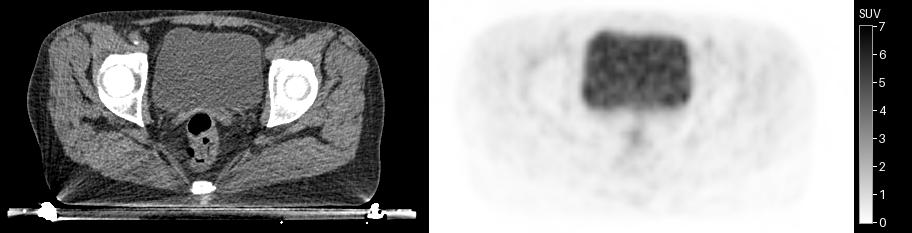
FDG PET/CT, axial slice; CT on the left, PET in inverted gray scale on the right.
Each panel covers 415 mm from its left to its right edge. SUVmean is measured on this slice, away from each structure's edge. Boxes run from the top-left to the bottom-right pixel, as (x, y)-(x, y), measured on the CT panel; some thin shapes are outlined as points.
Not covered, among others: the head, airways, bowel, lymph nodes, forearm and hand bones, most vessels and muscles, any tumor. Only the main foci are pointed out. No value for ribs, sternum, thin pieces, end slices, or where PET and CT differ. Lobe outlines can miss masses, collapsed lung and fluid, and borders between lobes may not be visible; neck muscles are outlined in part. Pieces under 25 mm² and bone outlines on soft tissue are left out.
Pelvic level.
| Structure | Location | Uptake |
|---|---|---|
| bladder | (155, 28)-(260, 106) | SUV up to 5.8 here |
| left external iliac or femoral artery | (275, 38)-(285, 48) | - |
| right external iliac or femoral artery | (129, 33)-(138, 43) | - |
| left external iliac or femoral vein | (266, 46)-(275, 57) | - |
| right external iliac or femoral vein | (138, 41)-(148, 51) | - |
| left gluteus maximus | (229, 104)-(360, 189) | mean SUV 0.5 |
| right gluteus maximus | outline (53, 95) (82, 123) (102, 132) (126, 136) (148, 150) (171, 170) (174, 185) (161, 188) (122, 179) (73, 157) (53, 123) (50, 112) | mean SUV 0.5 |
| left gluteus medius | (324, 53)-(362, 126) | mean SUV 0.8 |
| right gluteus medius | (50, 41)-(88, 115) | mean SUV 0.7 |
| left gluteus minimus | outline (330, 53) (337, 56) (337, 79) (318, 117) (309, 120) (313, 103) (323, 85) | mean SUV 0.9 |
| right gluteus minimus | (73, 47)-(100, 105) | mean SUV 0.8 |
| left iliopsoas muscle | (278, 33)-(325, 59) | mean SUV 0.8 |
| right iliopsoas muscle | (92, 27)-(134, 52) | mean SUV 0.8 |
| left iliac bone and acetabulum | (267, 58)-(317, 126) | mean SUV 0.7 |
| right iliac bone and acetabulum | (99, 52)-(148, 126) | mean SUV 0.6 |
| coccyx or lowest sacrum | (192, 181)-(212, 192) | - |
| left femur | (289, 79)-(305, 96) | - |
| right femur | (103, 66)-(134, 95) | mean SUV 0.6 |